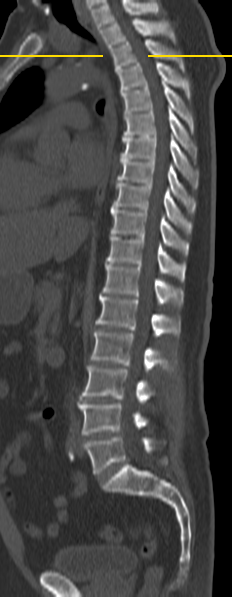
Sagittal CT along the spine; the yellow line, broken over the vertebra, marks the level of the next picture.
Level: T3.
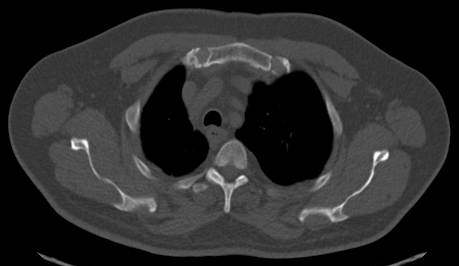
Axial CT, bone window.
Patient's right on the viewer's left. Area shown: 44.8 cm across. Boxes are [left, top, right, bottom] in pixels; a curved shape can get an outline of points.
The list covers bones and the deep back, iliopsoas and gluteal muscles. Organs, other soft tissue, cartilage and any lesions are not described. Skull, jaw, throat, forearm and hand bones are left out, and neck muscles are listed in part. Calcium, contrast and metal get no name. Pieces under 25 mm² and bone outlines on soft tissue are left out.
Structures:
- T3 vertebra: [214, 140, 246, 168] and outline 210,176 223,177 223,181 227,183 246,177 247,181 237,185 230,194 229,210 224,210 224,189
- Part of T4: [193, 183, 206, 191] and [210, 169, 221, 176]
- Left 2nd rib: [327, 100, 341, 136]
- Left 3rd rib: [310, 172, 330, 190]
- Right 1st rib: [180, 49, 193, 65]
- Right 2nd rib: [127, 103, 138, 131]
- Right 3rd rib: [134, 157, 155, 178]
- Right 4th rib: [175, 175, 201, 188]
- Sternum: [207, 41, 272, 70]
- Left scapula: outline 376,150 386,150 388,158 375,166 370,182 346,202 343,207 346,218 331,221 323,215 313,214 300,219 303,209 317,205 334,206 358,190 370,174
- Right scapula: outline 74,137 87,140 92,164 100,176 110,179 130,196 153,196 154,210 118,208 113,203 121,199 118,191 93,173 83,150 71,148
- Left deep back muscles: [233, 186, 263, 211]
- Right deep back muscles: [190, 186, 223, 211]